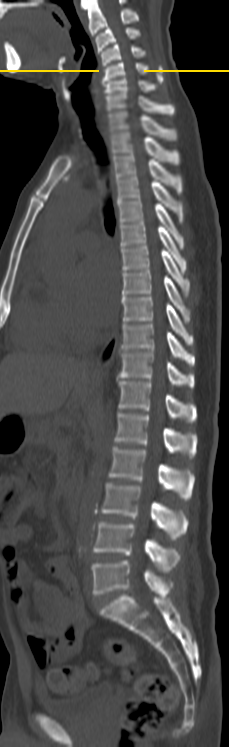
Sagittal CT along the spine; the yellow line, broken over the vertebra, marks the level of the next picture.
The line crosses the C5 vertebral body.
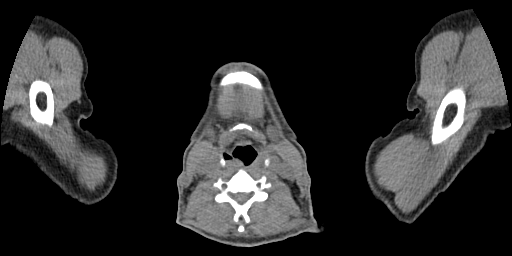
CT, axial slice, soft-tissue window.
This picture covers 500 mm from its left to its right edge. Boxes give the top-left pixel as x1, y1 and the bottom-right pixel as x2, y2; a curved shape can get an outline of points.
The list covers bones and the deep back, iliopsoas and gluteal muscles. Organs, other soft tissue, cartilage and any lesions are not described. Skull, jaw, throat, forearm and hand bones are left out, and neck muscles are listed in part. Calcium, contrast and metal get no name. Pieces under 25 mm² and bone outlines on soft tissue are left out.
C5 vertebra: outline 238,172 247,173 254,181 265,177 265,182 270,184 265,188 261,188 260,182 254,184 257,191 267,193 267,197 250,204 245,212 248,222 242,214 234,219 237,212 228,200 218,202 215,199 226,191 226,183 and x1=214 y1=180 x2=223 y2=189. Left humerus at x1=431 y1=89 x2=464 y2=145. Right humerus: x1=30 y1=81 x2=53 y2=127. Left deep back muscles (part) at x1=251 y1=206 x2=265 y2=225.